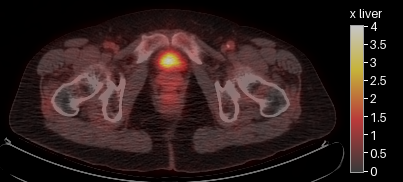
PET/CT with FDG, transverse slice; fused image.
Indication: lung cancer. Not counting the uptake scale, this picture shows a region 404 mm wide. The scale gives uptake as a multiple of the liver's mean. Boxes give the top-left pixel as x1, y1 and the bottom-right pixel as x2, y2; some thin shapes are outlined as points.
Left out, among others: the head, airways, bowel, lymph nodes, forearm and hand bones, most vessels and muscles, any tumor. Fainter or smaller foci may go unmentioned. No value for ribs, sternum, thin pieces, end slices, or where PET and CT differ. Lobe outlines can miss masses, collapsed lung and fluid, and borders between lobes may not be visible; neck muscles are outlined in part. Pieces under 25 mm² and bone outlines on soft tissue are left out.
The slice passes through the pelvis.
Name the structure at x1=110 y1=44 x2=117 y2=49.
Right femoral vein.
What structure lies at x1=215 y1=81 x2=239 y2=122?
Left acetabulum and ischium, mean uptake 0.3 times the liver's.
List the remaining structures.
Left iliopsoas: x1=236 y1=46 x2=268 y2=74; mean uptake 0.3 times the liver's
Urinary bladder: x1=154 y1=46 x2=186 y2=71; peak uptake 3.9 times the liver's mean
Right femur: x1=52 y1=63 x2=111 y2=115; mean uptake 0.2 times the liver's
Right pubic bone: x1=135 y1=34 x2=161 y2=62
Left femur: x1=228 y1=66 x2=288 y2=116; mean uptake 0.2 times the liver's
Left femoral artery: x1=227 y1=41 x2=234 y2=48
Left gluteus maximus: x1=195 y1=117 x2=290 y2=153; mean uptake 0.2 times the liver's
Right iliopsoas: x1=79 y1=46 x2=101 y2=62; mean uptake 0.4 times the liver's
Right gluteus maximus: x1=49 y1=116 x2=150 y2=151; mean uptake 0.3 times the liver's
Right femoral artery: x1=104 y1=42 x2=109 y2=47
Right acetabulum and ischium: x1=100 y1=77 x2=124 y2=122; mean uptake 0.3 times the liver's
Left pubic bone: x1=172 y1=34 x2=200 y2=63
Left femoral vein: x1=220 y1=45 x2=226 y2=51